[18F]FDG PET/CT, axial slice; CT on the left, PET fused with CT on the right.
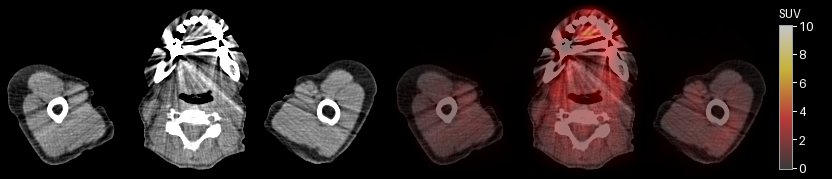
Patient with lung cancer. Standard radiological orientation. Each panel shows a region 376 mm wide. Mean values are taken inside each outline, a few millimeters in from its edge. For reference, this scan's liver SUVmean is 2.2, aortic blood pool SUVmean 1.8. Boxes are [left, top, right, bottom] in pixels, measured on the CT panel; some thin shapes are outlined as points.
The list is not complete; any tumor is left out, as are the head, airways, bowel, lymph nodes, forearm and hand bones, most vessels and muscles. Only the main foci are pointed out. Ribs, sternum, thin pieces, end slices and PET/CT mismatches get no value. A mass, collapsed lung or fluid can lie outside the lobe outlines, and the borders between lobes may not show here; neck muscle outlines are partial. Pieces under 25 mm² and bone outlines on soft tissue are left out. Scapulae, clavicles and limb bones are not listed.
Level of the middle cervical spine.
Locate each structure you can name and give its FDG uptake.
Outlined structures:
Cervical vertebra: [166, 109, 220, 150]; SUVmean 1.7
There is a focus of increased uptake at the level of the middle of the neck, over 4 cm in front of the spine, near the midline (peak SUV 4.9 in this picture), at [188, 26, 212, 39]. Focal uptake at the level of the middle of the neck, over 4 cm in front of the spine, near the midline, at [194, 10, 207, 13]: peak SUV 3.6 in this picture. There is a focus of increased uptake at the level of the middle of the neck, right of the midline, in front of the spine (peak SUV 3.3 in this picture), at [165, 85, 172, 95].